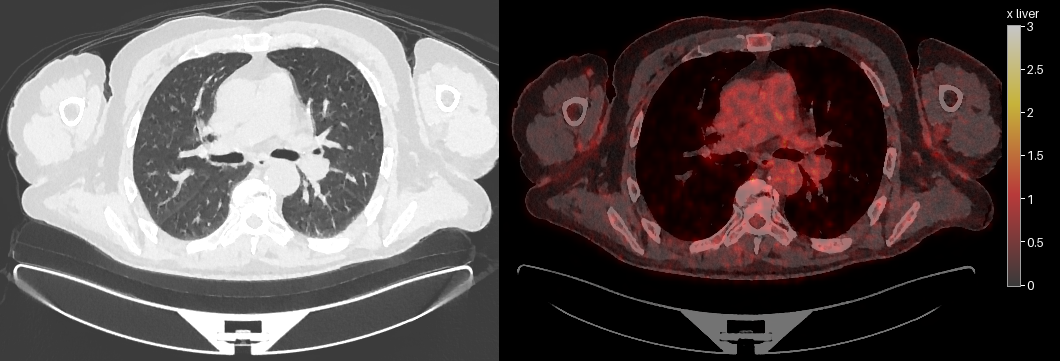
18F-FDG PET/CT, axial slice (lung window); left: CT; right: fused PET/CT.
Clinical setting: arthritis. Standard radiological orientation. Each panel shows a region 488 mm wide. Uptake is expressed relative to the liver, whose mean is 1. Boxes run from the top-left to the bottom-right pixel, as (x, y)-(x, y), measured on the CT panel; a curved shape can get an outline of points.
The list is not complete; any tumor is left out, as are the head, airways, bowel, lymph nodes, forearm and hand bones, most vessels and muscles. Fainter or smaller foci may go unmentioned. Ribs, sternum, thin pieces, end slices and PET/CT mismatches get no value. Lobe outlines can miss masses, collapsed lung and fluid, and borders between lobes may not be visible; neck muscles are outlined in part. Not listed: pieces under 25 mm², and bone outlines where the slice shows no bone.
Chest.
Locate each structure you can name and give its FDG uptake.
On this slice:
- Left lower lobe: (282, 170)-(367, 238); mean uptake 0.2 times the liver's
- Right lower lobe: (154, 162)-(253, 239); mean uptake 0.2 times the liver's
- Left upper lobe: (268, 45)-(384, 203); mean uptake 0.2 times the liver's
- Right upper lobe: (133, 52)-(251, 220); mean uptake 0.2 times the liver's
- Aorta: (219, 79)-(253, 117) and (265, 162)-(299, 195); mean uptake 0.8 times the liver's
- Pulmonary artery: (218, 71)-(292, 148) and (308, 160)-(324, 178); mean uptake 0.8 times the liver's
- Left deep back muscles: (258, 237)-(298, 259); mean uptake 0.3 times the liver's
- Right deep back muscles: (211, 236)-(249, 259); mean uptake 0.5 times the liver's
- Left humerus: (437, 84)-(460, 110); mean uptake 0.2 times the liver's
- Right humerus: (59, 96)-(84, 126); mean uptake 0.3 times the liver's
- Left scapula: outline (412, 202) (416, 204) (416, 210) (410, 223) (390, 244) (385, 244) (386, 237) (395, 222); mean uptake 0.6 times the liver's
- Right scapula: outline (107, 208) (118, 217) (139, 253) (133, 252) (122, 237) (111, 229) (105, 216)
- Sternum: (241, 32)-(271, 51)
- Vertebrae (parts of two levels): (235, 180)-(260, 201) and (271, 189)-(275, 198) and outline (261, 194) (269, 197) (267, 221) (284, 231) (287, 237) (284, 244) (279, 244) (266, 233) (251, 235) (242, 232) (234, 241) (222, 245) (227, 231) (241, 219) (242, 206) and (251, 239)-(257, 253); mean uptake 0.6 times the liver's
- Right ribs: (182, 46)-(204, 58) and (127, 109)-(140, 145) and (124, 177)-(135, 199) and outline (232, 205) (238, 210) (238, 218) (222, 234) (219, 243) (214, 247) (187, 252) (185, 245) (205, 239) (222, 227) (231, 215) and (138, 217)-(155, 242)
- Left ribs: outline (356, 62) (360, 62) (377, 80) (383, 96) (383, 102) (376, 98) (372, 86) and (381, 146)-(392, 176) and (365, 194)-(383, 222) and (271, 208)-(281, 221) and (286, 230)-(291, 236) and (311, 237)-(351, 253)